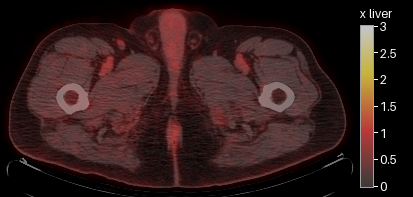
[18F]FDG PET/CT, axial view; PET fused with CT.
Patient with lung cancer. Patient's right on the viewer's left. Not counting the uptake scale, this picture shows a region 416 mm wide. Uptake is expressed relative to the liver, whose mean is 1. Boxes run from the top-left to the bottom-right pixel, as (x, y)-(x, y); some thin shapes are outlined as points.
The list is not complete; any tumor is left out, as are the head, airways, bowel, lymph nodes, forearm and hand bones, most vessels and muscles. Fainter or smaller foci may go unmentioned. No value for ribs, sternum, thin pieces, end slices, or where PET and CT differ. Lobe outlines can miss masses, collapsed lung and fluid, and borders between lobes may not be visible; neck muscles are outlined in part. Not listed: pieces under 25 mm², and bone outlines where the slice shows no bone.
Upper thighs.
Left gluteus maximus, (217, 122)-(309, 166), mean uptake 0.2 times the liver's. The right gluteus maximus is at (47, 126)-(136, 167), mean uptake 0.3 times the liver's. The left femur is at (259, 82)-(294, 111), mean uptake 0.2 times the liver's. Right femur (56, 83)-(89, 113): mean uptake 0.4 times the liver's.